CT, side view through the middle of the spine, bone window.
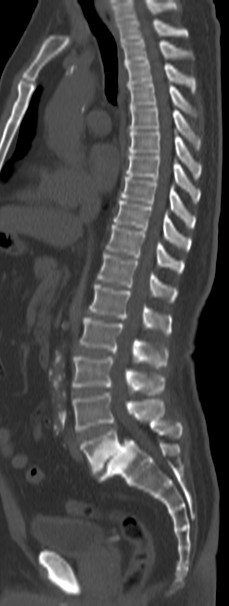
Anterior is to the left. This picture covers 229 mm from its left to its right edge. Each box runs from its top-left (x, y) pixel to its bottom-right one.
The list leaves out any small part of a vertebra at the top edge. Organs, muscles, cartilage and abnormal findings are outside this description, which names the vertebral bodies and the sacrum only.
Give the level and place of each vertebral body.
Vertebral bodies, top to bottom:
- T1: (114, 3) to (133, 20)
- T2: (119, 21) to (139, 39)
- T3: (124, 42) to (146, 61)
- T4: (127, 63) to (150, 83)
- T5: (130, 85) to (155, 104)
- T6: (131, 108) to (158, 128)
- T7: (131, 132) to (159, 152)
- T8: (128, 156) to (159, 176)
- T9: (124, 180) to (155, 203)
- T10: (116, 202) to (150, 227)
- T11: (109, 228) to (143, 254)
- T12: (100, 258) to (135, 284)
- L1: (91, 288) to (127, 316)
- L2: (81, 320) to (119, 347)
- L3: (74, 357) to (111, 386)
- L4: (74, 394) to (113, 428)
- L5: (82, 432) to (116, 469)
- Sacrum and coccyx: (101, 438) to (192, 590)